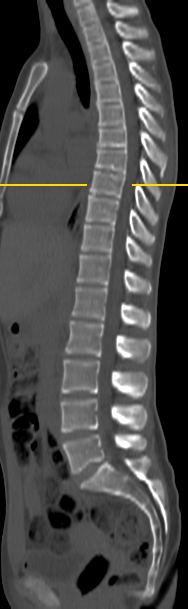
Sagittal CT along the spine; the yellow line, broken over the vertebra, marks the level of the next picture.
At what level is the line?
The line crosses the T9 vertebral body.
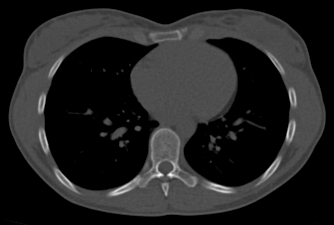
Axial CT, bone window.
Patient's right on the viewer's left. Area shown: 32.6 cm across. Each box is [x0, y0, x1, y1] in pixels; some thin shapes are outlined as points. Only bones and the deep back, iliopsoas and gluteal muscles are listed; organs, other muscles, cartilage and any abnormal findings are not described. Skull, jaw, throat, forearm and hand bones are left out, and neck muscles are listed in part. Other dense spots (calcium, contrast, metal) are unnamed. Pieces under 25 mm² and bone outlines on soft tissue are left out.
| Structure | Location |
|---|---|
| part of T8 | [161, 182, 168, 195] |
| T9 | [139, 128, 195, 187] |
| left rib 5 | [267, 53, 283, 75] |
| left rib 6 | [289, 88, 295, 107] |
| left rib 7 | [286, 120, 294, 144] |
| left rib 8 | [255, 157, 280, 185] |
| left rib 9 | [201, 180, 232, 192] |
| right rib 5 | [49, 59, 61, 78] |
| right rib 6 | [38, 94, 45, 115] |
| right rib 7 | [39, 128, 48, 155] |
| right rib 8 | [55, 168, 80, 193] |
| right rib 9 | [109, 164, 149, 195] |
| sternum | [149, 30, 183, 41] |
| left paraspinal muscles | [170, 182, 215, 205] |
| right paraspinal muscles | [127, 183, 162, 205] |